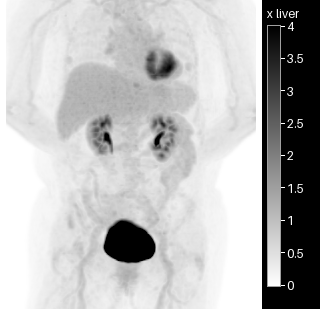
FDG PET maximum intensity projection (MIP), seen from the front, from the shoulders to the upper thighs; darker means more uptake.
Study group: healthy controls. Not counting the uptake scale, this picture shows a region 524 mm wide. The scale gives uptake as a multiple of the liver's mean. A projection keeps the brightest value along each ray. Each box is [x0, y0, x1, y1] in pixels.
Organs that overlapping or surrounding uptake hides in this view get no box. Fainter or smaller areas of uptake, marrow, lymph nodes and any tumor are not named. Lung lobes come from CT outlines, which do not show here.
| Structure | Location | Uptake |
|---|---|---|
| heart | [111, 46, 182, 91] | peak above the display maximum of 4 x liver |
| liver | [57, 64, 169, 147] | around 1.1 on the scale as projected |
| spleen | [148, 81, 198, 117] | around 0.9 on the scale as projected |
| left kidney | [146, 110, 184, 166] | peak above the display maximum of 4 x liver |
| right kidney | [84, 111, 115, 166] | peak above the display maximum of 4 x liver |
| bladder | [102, 227, 155, 263] | peak above the display maximum of 4 x liver |
There is also increased uptake at [102, 218, 151, 247] on this projection (peak above the display maximum of 4 x liver).